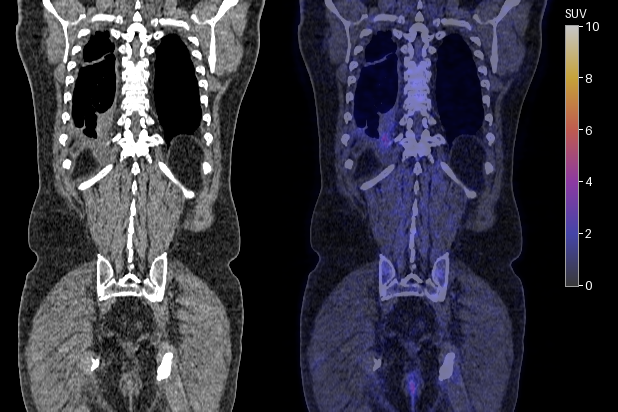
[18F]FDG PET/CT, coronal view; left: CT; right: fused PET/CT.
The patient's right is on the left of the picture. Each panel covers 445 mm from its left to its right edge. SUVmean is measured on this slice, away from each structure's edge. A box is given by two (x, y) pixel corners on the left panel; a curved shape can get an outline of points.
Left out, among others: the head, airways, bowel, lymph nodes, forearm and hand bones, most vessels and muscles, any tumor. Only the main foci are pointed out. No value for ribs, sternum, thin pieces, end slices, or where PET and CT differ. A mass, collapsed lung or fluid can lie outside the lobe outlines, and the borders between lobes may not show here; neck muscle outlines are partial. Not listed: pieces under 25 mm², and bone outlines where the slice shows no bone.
The plane lies in the back part of the trunk.
Left lower lobe (154, 36)-(200, 141): SUVmean 0.5. Right lower lobe (71, 56)-(115, 136): SUVmean 0.7. The right upper lobe is at (80, 32)-(114, 65), SUVmean 0.7. The left deep back muscles are at (134, 163)-(179, 276) and (140, 0)-(160, 25), SUVmean 0.9. Right deep back muscles, (85, 161)-(131, 276) and (113, 0)-(133, 25), SUVmean 1.0. Left gluteus maximus, (177, 266)-(227, 411), SUVmean 0.6. Right gluteus maximus, (29, 262)-(93, 411), SUVmean 0.6. The left ilium is at (149, 253)-(165, 301), SUVmean 1.5. Left ischium (157, 352)-(171, 379): SUVmean 0.9. Right ilium (97, 255)-(112, 293): SUVmean 1.6. Right ischium: (91, 360)-(97, 370). Sacrum (100, 272)-(155, 301) and (130, 264)-(133, 267): SUVmean 1.2. Left scapula, outline (224, 0) (237, 1) (234, 5) (229, 6) (214, 24) (214, 68) (212, 72) (208, 61) (211, 40) (210, 24) (196, 23) (192, 17) (194, 15) (198, 21) (208, 21) (217, 14), SUVmean 0.9. Right scapula outline (43, 0) (50, 2) (61, 19) (69, 19) (70, 17) (72, 19) (73, 17) (79, 17) (83, 13) (86, 17) (86, 20) (79, 20) (78, 23) (67, 24) (65, 30) (67, 37) (65, 61) (63, 61) (63, 58) (66, 41) (62, 24) (49, 12): SUVmean 0.6. Vertebrae (parts of 17 levels), (135, 0)-(139, 8) and (134, 11)-(140, 20) and (116, 17)-(121, 23) and (151, 19)-(156, 25) and (127, 24)-(145, 33) and (120, 34)-(133, 42) and (139, 34)-(151, 44) and (126, 43)-(131, 59) and (140, 43)-(145, 55) and (125, 62)-(143, 76) and (124, 77)-(143, 89) and (124, 92)-(145, 102) and (126, 105)-(143, 115) and (140, 118)-(145, 126) and (125, 120)-(129, 128) and (118, 129)-(154, 156) and (123, 131)-(125, 134) and (120, 154)-(124, 158) and (146, 154)-(150, 162) and (132, 163)-(138, 173) and (132, 180)-(136, 192) and (130, 199)-(134, 214) and (129, 215)-(133, 233) and (127, 234)-(131, 246) and (128, 249)-(131, 261), SUVmean 1.3. Right ribs: (93, 15)-(112, 20) and (79, 30)-(88, 36) and (112, 30)-(119, 38) and (119, 45)-(125, 53) and (72, 47)-(78, 53) and (122, 56)-(125, 66) and (68, 62)-(74, 70) and (122, 73)-(123, 78) and (66, 77)-(72, 85) and (64, 94)-(70, 102) and (121, 101)-(124, 109) and (62, 112)-(67, 123) and (118, 114)-(123, 124) and (60, 133)-(65, 145) and (113, 133)-(120, 141) and (63, 159)-(69, 168) and outline (107, 165) (110, 165) (111, 168) (105, 175) (102, 175) (81, 190) (80, 184) (93, 178). The left ribs are at (159, 19)-(187, 29) and (153, 32)-(161, 38) and (189, 37)-(197, 46) and (146, 47)-(152, 53) and (192, 51)-(200, 59) and (144, 58)-(148, 66) and (197, 67)-(204, 74) and (144, 71)-(148, 81) and (199, 81)-(206, 89) and (201, 96)-(207, 106) and (145, 99)-(148, 109) and (204, 114)-(209, 124) and (146, 114)-(152, 124) and (204, 133)-(211, 143) and (152, 135)-(162, 145) and (159, 161)-(178, 184) and (203, 163)-(209, 173) and (182, 187)-(192, 198).